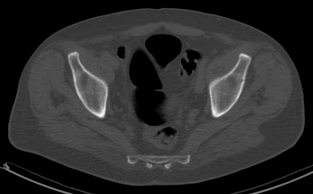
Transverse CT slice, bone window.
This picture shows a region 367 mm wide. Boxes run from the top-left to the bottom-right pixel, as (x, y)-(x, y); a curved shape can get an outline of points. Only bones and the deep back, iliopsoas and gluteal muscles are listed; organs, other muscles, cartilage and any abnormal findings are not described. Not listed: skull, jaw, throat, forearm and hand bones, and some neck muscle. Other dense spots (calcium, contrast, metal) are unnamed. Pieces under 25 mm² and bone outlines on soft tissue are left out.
The slice passes through the pelvis.
Structures:
- Left iliac bone: (209, 53)-(250, 117)
- Right iliac bone: (68, 52)-(107, 117)
- Sacrum: (127, 155)-(189, 168)
- Left gluteus maximus: (194, 116)-(267, 165)
- Right gluteus maximus: outline (39, 112) (62, 118) (107, 141) (122, 155) (125, 163) (117, 166) (95, 154) (53, 139) (41, 129) (37, 118)
- Left gluteus medius: (233, 62)-(287, 119)
- Right gluteus medius: (30, 61)-(61, 114)
- Left gluteus minimus: outline (261, 57) (268, 60) (265, 77) (259, 88) (235, 110) (252, 78) (254, 63)
- Right gluteus minimus: outline (56, 55) (61, 58) (64, 78) (83, 109) (71, 104) (53, 86) (50, 70) (52, 58)
- Left iliopsoas muscle: (205, 43)-(252, 79)
- Right iliopsoas muscle: (65, 44)-(111, 80)